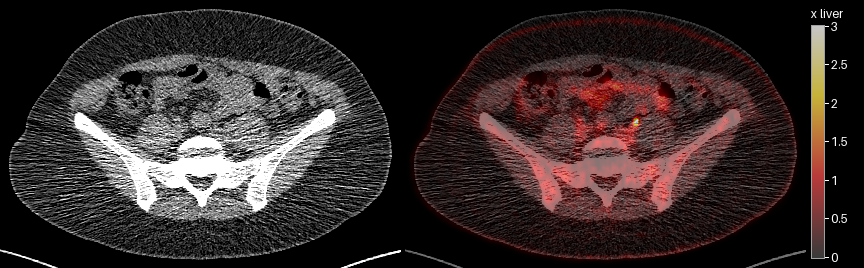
PET/CT with FDG, axial slice; left: CT; right: fused PET/CT.
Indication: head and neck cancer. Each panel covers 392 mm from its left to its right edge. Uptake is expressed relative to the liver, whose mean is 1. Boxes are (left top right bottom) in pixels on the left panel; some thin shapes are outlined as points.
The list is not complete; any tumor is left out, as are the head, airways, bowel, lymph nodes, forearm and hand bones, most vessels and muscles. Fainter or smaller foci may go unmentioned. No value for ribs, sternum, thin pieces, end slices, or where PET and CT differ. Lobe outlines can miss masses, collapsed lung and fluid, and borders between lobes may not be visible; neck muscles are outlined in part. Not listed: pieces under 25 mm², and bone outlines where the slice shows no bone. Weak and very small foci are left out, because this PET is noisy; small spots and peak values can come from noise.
The slice passes through the pelvis.
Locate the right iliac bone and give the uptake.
Outline 78,113 142,161 155,195 147,210 137,202 137,189 131,176 132,173 141,185 141,174 132,163 129,169 109,148 77,128 74,119; about 0.6 x liver.
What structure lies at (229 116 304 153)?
Left iliopsoas muscle, about 0.3 x liver.
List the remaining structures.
Right iliac vein: (172 125 182 139)
Left iliac artery: (225 123 230 130)
Right gluteus medius: outline 81,136 91,137 119,157 133,182 130,193 123,192 111,181 83,147; about 0.3 x liver
Sacrum: (143 154 259 205); about 0.6 x liver
Left gluteus medius: (271 129 328 195); about 0.3 x liver
Right iliac artery: (174 116 182 125)
Right iliopsoas muscle: (104 114 173 156); about 0.3 x liver
Right paraspinal muscles: (157 191 196 219); about 0.3 x liver
Vertebra: (179 136 220 150)
Left paraspinal muscles: (208 193 245 218); about 0.3 x liver
Left iliac vein: (209 126 231 144)
Left iliac bone: outline 327,109 333,111 333,122 307,137 279,161 265,189 265,204 254,210 246,195 251,179 260,170 261,158 289,141; about 0.7 x liver